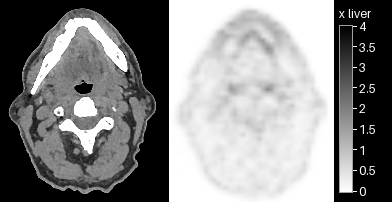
[18F]FDG PET/CT, axial slice; left: CT; right: PET, darker meaning more uptake.
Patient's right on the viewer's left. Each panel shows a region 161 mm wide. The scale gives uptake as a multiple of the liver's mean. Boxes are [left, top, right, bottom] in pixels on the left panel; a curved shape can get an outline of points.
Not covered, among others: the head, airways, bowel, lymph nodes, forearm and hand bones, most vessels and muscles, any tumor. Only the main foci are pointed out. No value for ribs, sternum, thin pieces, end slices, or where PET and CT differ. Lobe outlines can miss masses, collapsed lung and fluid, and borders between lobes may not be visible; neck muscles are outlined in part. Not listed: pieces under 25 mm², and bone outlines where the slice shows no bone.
Level of the upper cervical spine.
[{"structure": "cervical vertebrae (parts of two levels)", "location": "[73, 97, 96, 116] and [54, 107, 63, 115] and [104, 117, 112, 124] and outline 65,119 72,120 79,130 84,131 95,127 100,119 106,120 112,127 96,133 92,152 88,152 72,130 60,129 59,125"}]